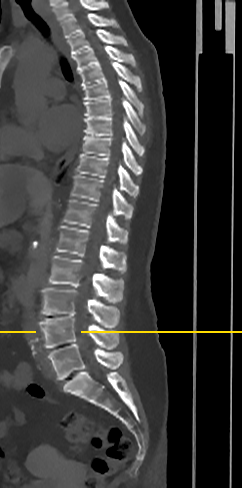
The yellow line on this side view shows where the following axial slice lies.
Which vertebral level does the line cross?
The line runs through the body of L4.
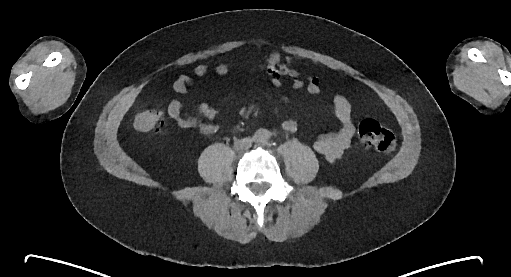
CT, axial slice, soft-tissue window.
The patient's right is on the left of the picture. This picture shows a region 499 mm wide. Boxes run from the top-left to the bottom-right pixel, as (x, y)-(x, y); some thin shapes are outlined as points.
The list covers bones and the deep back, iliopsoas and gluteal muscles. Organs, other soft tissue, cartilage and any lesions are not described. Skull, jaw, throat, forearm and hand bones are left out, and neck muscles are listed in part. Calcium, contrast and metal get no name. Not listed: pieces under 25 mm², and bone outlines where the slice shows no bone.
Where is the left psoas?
At (280, 141)-(316, 180).
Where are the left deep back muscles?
At (267, 192)-(322, 239).
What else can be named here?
L4 vertebra: (231, 149)-(290, 225)
Right deep back muscles: (196, 195)-(255, 240)
Right psoas: (200, 144)-(233, 182)